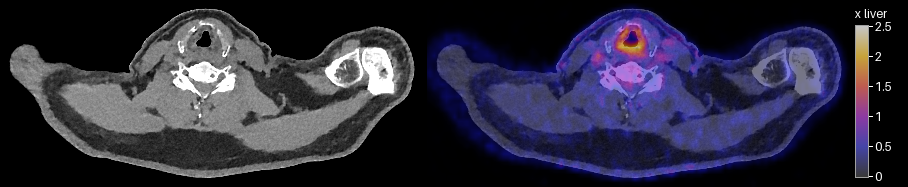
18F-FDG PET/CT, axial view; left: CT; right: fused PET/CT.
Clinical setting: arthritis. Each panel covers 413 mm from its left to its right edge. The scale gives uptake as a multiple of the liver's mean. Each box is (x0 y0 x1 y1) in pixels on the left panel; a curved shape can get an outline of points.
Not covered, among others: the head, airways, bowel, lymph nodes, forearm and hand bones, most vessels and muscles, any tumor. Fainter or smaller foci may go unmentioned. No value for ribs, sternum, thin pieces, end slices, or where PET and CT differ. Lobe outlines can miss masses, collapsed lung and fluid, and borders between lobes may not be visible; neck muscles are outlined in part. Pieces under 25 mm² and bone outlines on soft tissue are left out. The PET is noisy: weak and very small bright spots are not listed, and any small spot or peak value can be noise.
Level of the middle cervical spine.
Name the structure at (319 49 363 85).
Left clavicle, mean uptake 0.2 times the liver's.
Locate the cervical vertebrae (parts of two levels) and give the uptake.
At (172 63 185 74) and (187 63 218 82) and (224 67 234 76) and (175 75 212 103) and (216 77 234 88) and (173 81 189 89) and (219 87 232 91); mean uptake 0.9 times the liver's.
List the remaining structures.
Left scapula: (361 44 395 100); mean uptake 0.1 times the liver's
A focus of increased uptake lies in the middle of the neck, near the midline, in front of the spine, at (189 28 217 55); peak uptake 2.3 times the liver's mean.